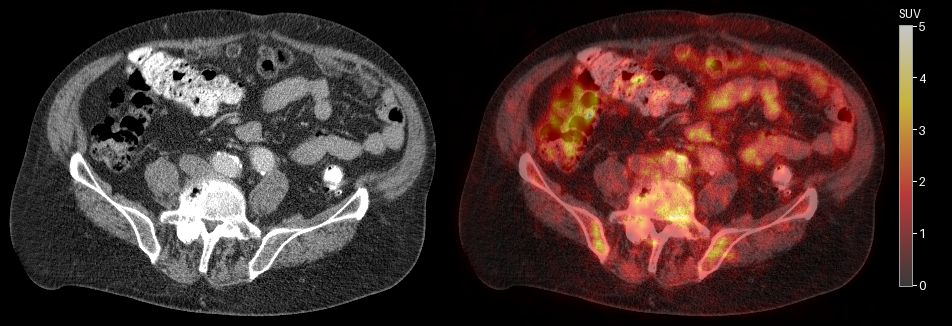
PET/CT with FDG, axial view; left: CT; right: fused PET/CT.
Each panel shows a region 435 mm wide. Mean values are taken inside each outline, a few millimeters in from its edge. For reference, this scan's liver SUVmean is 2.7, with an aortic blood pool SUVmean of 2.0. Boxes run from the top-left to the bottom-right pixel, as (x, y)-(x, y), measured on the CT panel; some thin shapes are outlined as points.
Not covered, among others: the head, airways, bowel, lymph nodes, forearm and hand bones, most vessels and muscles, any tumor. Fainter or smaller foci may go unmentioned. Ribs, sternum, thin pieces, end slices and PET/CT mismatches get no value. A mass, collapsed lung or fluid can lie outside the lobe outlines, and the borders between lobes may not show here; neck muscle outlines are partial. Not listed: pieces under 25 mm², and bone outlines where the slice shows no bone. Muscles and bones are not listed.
Pelvic level.
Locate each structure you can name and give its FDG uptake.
| Structure | Location | Uptake |
|---|---|---|
| left iliac artery | (252, 149)-(273, 175) and (226, 162)-(241, 176) | SUVmean 2.1, below the liver |
| right iliac artery | (211, 151)-(236, 171) | SUVmean 2.2, below the liver |
| inferior vena cava | (180, 154)-(207, 171) | SUVmean 1.4, below the liver |
Further areas of uptake in the abdomen or pelvis: (137, 109)-(143, 119); peak SUV 4.6 in this picture.